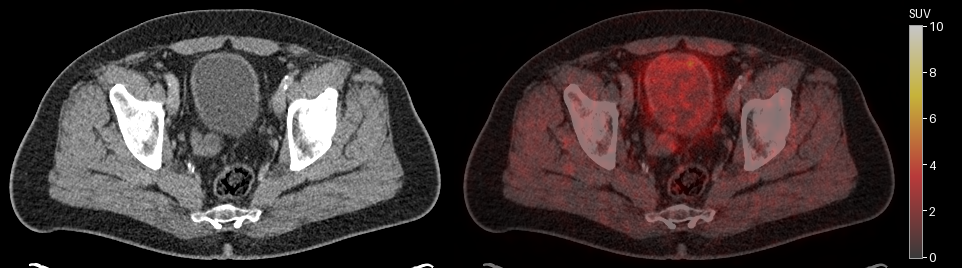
PET/CT with FDG, transverse slice; left: CT; right: fused PET/CT.
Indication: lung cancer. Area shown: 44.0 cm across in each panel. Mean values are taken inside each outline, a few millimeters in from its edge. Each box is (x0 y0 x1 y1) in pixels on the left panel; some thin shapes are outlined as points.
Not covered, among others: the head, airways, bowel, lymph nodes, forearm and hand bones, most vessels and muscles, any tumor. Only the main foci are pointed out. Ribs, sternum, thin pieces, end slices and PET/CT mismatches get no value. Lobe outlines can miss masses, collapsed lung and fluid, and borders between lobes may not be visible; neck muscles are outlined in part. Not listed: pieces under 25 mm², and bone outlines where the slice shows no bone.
Pelvic level.
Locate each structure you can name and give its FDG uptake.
Urinary bladder (192 54 258 132): peak SUV 4.9 in this picture. Left external iliac or femoral artery: (280 74 293 88). Right external iliac artery: (164 74 178 88). Left external iliac or femoral vein at (273 86 284 113). Right external iliac vein: (168 89 179 111). Left gluteus maximus outline 388,151 392,152 398,166 398,184 384,198 325,214 283,233 265,233 259,227 265,215 291,195 310,186 349,177: SUVmean 1.0. The right gluteus maximus is at outline 60,155 69,158 82,171 164,195 183,211 192,223 192,230 180,236 130,214 59,198 53,190 53,177, SUVmean 0.9. The left gluteus medius is at outline 370,94 375,94 383,103 383,136 389,150 370,164 347,171 333,170 319,176 317,172 333,168 356,139 364,122 365,98, SUVmean 1.0. Right gluteus medius, (60 100 107 170), SUVmean 1.2. The left gluteus minimus is at outline 351,89 360,94 358,119 338,156 324,165 322,162 333,144, SUVmean 1.3. Right gluteus minimus outline 91,89 101,95 109,122 132,157 111,150 94,127 87,104: SUVmean 1.2. Left iliopsoas, (290 63 344 96), SUVmean 1.0. Right iliopsoas (102 68 163 101): SUVmean 0.9. Left ilium and acetabulum (288 88 337 170): SUVmean 1.0. The right ilium and acetabulum are at (109 84 164 169), SUVmean 1.2. Sacrum, (191 205 260 229), SUVmean 0.8.
Increased uptake in or close to the urinary bladder lies at (233 60 239 67); peak SUV 4.9 in this picture.